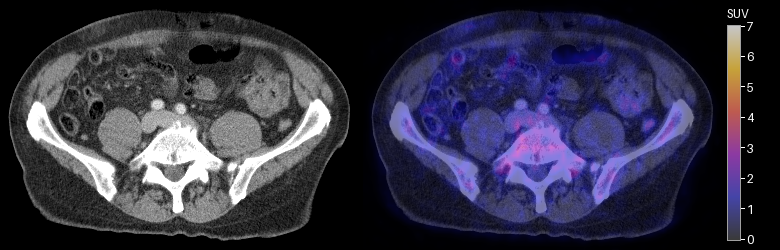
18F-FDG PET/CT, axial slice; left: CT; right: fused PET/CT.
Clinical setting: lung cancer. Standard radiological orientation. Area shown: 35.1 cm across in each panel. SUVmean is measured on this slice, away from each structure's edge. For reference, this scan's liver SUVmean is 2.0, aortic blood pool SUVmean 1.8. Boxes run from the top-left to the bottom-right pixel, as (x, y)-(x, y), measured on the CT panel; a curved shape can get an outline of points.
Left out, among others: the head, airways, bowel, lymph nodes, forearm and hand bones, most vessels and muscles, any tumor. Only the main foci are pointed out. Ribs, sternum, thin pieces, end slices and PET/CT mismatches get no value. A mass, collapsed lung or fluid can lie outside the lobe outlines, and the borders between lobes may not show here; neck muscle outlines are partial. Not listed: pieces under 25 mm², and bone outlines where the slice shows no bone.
Pelvis.
Outlined structures:
- Left common iliac artery: (175, 103)-(186, 113)
- Right common iliac artery: (152, 99)-(163, 110)
- Left iliac vein: (156, 111)-(197, 127); mean SUV 1.9, similar to the liver
- Right common iliac vein: (141, 113)-(157, 133); mean SUV 1.7, similar to the liver
- Left paraspinal muscles: (186, 187)-(226, 221); mean SUV 0.7
- Right paraspinal muscles: (118, 182)-(171, 219); mean SUV 0.7
- Left gluteus medius: outline (312, 137) (317, 137) (317, 142) (308, 156) (259, 189) (250, 189) (253, 174) (264, 163) (299, 147); mean SUV 0.8
- Right gluteus medius: outline (46, 145) (65, 151) (82, 163) (91, 174) (92, 184) (86, 184) (74, 172) (59, 164) (47, 152); mean SUV 0.8
- Left iliopsoas muscle: (209, 113)-(266, 155); mean SUV 0.9
- Right psoas muscle: (98, 110)-(140, 156); mean SUV 1.0
- Right iliacus muscle: (70, 143)-(97, 155)
- Left iliac bone: outline (315, 99) (322, 100) (328, 110) (328, 124) (296, 147) (256, 167) (249, 177) (245, 196) (233, 204) (229, 190) (244, 160) (276, 150) (291, 139) (301, 126) (310, 102); mean SUV 1.5
- Right iliac bone: outline (35, 100) (43, 103) (49, 124) (67, 145) (111, 165) (115, 192) (109, 201) (98, 192) (92, 173) (82, 161) (30, 133) (27, 120); mean SUV 1.4
- Sacrum: (227, 162)-(235, 170)
- Vertebra: outline (176, 123) (194, 134) (195, 139) (220, 160) (217, 169) (199, 167) (205, 181) (196, 176) (186, 183) (180, 191) (182, 210) (177, 212) (173, 210) (173, 194) (159, 182) (147, 179) (155, 168) (170, 182) (179, 182) (195, 164) (195, 158) (175, 164) (149, 159) (137, 169) (130, 167) (130, 162) (158, 134) (171, 130); mean SUV 2.1